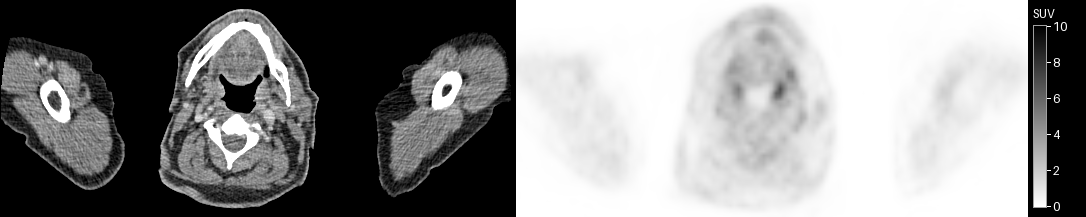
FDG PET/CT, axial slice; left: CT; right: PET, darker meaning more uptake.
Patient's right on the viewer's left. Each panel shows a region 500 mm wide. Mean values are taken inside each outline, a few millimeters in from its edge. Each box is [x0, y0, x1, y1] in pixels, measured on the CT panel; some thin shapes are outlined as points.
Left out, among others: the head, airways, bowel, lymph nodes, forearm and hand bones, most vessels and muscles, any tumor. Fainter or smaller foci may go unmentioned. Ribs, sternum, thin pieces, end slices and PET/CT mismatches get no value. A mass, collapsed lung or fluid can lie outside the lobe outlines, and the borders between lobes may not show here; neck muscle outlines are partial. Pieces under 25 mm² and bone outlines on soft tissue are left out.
Level of the upper cervical spine.
Left humerus, [432, 71, 461, 109], mean SUV 0.7. Right humerus, [40, 79, 69, 123], mean SUV 0.8. Cervical vertebra, outline 234,115 239,115 248,125 257,123 260,128 258,130 253,125 248,128 257,134 256,142 237,156 229,168 223,149 209,136 204,123 214,120 211,127 219,131 220,144 234,154 248,142 247,133 226,133 223,130 224,123, mean SUV 2.2.
Focal uptake at the level of the upper neck, left of the midline, in front of the spine, at [255, 58, 281, 108]: SUV up to 6.9 here. Focal uptake at the level of the upper neck, right of the midline, in front of the spine, at [209, 55, 233, 105]: SUV up to 5.1 here. Focal uptake at the level of the upper neck, over 4 cm in front of the spine, at [240, 29, 259, 45]: SUV up to 3.9 here. There is a focus of increased uptake at the level of the upper neck, over 4 cm in front of the spine (SUV up to 3.3 here), at [247, 15, 257, 20]. There is a focus of increased uptake at the level of the upper neck, left of the midline, next to the spine (SUV up to 3.1 here), at [246, 152, 256, 159].